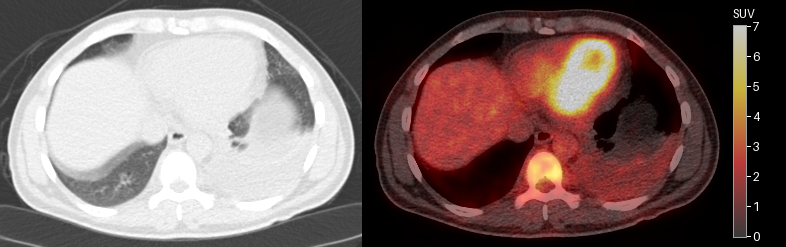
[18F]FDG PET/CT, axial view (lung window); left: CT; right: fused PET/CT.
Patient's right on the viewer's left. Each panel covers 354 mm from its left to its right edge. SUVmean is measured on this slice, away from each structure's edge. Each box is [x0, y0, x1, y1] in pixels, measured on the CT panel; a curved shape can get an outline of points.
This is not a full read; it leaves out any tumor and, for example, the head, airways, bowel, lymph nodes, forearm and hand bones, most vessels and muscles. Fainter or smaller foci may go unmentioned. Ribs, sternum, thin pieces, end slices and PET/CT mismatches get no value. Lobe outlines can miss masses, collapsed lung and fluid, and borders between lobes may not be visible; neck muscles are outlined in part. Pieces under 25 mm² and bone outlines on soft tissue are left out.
Level of the lung bases and upper abdomen.
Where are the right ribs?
At [88, 32, 97, 44] and [48, 66, 61, 85] and [36, 108, 44, 130] and [42, 156, 55, 181] and [81, 205, 115, 215].
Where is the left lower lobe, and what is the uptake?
At [232, 74, 314, 121]; SUVmean 0.2, well below the liver.
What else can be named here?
Left upper lobe: [264, 42, 297, 81]
Inferior vena cava: [142, 117, 166, 141]; SUVmean 1.6, below the liver
Vertebrae (parts of two levels): [150, 153, 212, 209] and [177, 205, 181, 218]; SUVmean 3.8
Right middle lobe: [67, 34, 132, 67]
Sternum: [173, 27, 187, 33]
Left ribs: [261, 29, 278, 45] and [301, 68, 312, 85] and [315, 103, 323, 124] and [304, 146, 315, 172] and [236, 197, 278, 210]
Right lower lobe: [52, 137, 166, 207]; SUVmean 0.6, well below the liver
Right deep back muscles: [127, 202, 175, 225]; SUVmean 0.9
Myocardium: outline 227,39 244,40 254,49 257,60 254,78 228,115 212,124 196,124 179,107 182,89 202,57; SUVmean 4.2, above the liver
Liver: [48, 62, 144, 167]; SUVmean 2.3
Left deep back muscles: [184, 202, 231, 224]; SUVmean 0.9
Aorta: [187, 132, 211, 159]; SUVmean 2.4, similar to the liver
Left ventricle: [195, 46, 248, 108]; above SUV 7, the top of the scale
Right ventricle: [145, 37, 221, 102]; SUVmean 2.8, above the liver